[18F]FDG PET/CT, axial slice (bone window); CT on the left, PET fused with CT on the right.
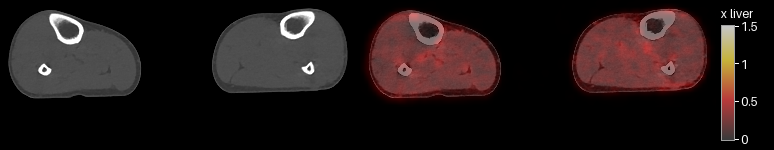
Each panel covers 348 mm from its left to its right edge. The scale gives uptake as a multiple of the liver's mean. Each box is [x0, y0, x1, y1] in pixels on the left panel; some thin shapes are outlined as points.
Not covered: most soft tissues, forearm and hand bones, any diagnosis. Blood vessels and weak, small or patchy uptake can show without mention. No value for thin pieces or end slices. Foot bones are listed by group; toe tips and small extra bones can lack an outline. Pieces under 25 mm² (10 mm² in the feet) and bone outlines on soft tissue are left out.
Lower legs.
Left fibula: [302, 61, 315, 74]. The right fibula is at [38, 63, 51, 76]. Left tibia, [280, 9, 315, 39], about 0.1 x liver. Right tibia [49, 12, 83, 45]: about 0.1 x liver.